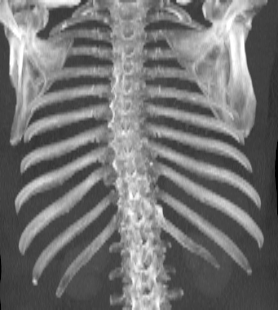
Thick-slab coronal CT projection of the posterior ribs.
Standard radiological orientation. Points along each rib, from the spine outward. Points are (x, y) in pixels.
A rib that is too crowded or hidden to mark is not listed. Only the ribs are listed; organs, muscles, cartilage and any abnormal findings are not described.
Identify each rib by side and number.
Right 1st rib: (98, 7)
Left 1st rib: (178, 10)
Right 2nd rib: (98, 17) (57, 28)
Left 2nd rib: (157, 16) (177, 20) (198, 26)
Right 3rd rib: (98, 34) (78, 33) (57, 37)
Left 3rd rib: (157, 35)
Right 4th rib: (99, 52) (78, 50)
Left 4th rib: (157, 54)
Right 5th rib: (98, 70) (77, 71)
Left 5th rib: (156, 72) (177, 72)
Right 6th rib: (97, 89) (76, 92) (55, 97)
Left 6th rib: (155, 92) (176, 93) (196, 98)
Right 7th rib: (96, 110) (75, 115) (54, 122)
Left 7th rib: (154, 110) (175, 113) (196, 119)
Right 8th rib: (96, 132) (76, 141) (56, 149)
Left 8th rib: (154, 128) (175, 134) (197, 142)
Right 9th rib: (99, 153) (79, 163) (60, 175)
Left 9th rib: (156, 147) (178, 158) (201, 168)
Right 10th rib: (102, 173) (83, 187) (65, 204)
Left 10th rib: (159, 168) (182, 182) (205, 195)
Right 11th rib: (106, 201) (87, 218) (69, 234)
Left 11th rib: (164, 196) (187, 213) (210, 231)
Right 12th rib: (110, 228) (91, 249) (72, 269)
Left 12th rib: (168, 226) (191, 244) (213, 261)